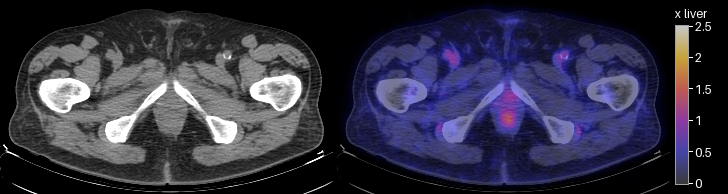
PET/CT with FDG, axial view; left: CT; right: fused PET/CT.
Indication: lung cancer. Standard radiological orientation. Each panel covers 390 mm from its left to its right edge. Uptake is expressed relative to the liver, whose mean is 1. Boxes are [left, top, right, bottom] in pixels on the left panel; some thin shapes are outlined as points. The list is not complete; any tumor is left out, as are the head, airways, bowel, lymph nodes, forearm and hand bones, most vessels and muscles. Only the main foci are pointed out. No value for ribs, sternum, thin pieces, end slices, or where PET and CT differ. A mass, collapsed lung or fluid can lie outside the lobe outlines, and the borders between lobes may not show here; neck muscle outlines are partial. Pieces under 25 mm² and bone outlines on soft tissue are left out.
The slice passes through the pelvis.
Left femoral artery: [224, 51, 231, 58]. The right femoral artery is at [106, 51, 113, 58]. Left gluteus maximus, outline 293,113 298,117 295,131 287,140 272,148 229,162 201,164 195,159 194,152 197,148 236,144 267,123, mean uptake 0.3 times the liver's. Right gluteus maximus, [42, 116, 144, 163], mean uptake 0.3 times the liver's. Left iliopsoas, [240, 56, 263, 78], mean uptake 0.3 times the liver's. Right iliopsoas, [77, 56, 100, 81], mean uptake 0.3 times the liver's. The left ischium and pubic bone are at outline 174,80 189,92 206,115 235,123 236,132 230,142 215,140 205,118 175,91, mean uptake 0.3 times the liver's. Right ischium and pubic bone outline 163,83 166,85 164,92 136,115 124,141 109,140 105,132 106,124 134,114 145,99: mean uptake 0.4 times the liver's. Left femur, [250, 74, 300, 110], mean uptake 0.2 times the liver's. The right femur is at [39, 78, 90, 112], mean uptake 0.3 times the liver's.